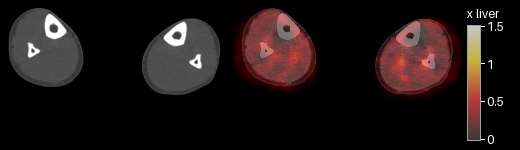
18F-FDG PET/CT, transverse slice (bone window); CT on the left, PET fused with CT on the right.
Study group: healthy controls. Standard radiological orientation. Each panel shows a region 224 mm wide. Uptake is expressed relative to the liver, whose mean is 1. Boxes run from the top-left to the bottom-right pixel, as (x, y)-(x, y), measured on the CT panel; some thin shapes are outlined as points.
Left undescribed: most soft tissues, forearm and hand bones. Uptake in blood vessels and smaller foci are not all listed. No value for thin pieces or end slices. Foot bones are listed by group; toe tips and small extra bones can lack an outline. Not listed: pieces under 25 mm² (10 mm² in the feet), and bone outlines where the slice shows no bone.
The slice passes through the lower legs.
Outlined structures:
- Left fibula: (189, 53)-(201, 68)
- Right fibula: (27, 42)-(39, 57)
- Left tibia: (163, 21)-(187, 47); mean uptake 0.2 times the liver's
- Right tibia: (43, 13)-(66, 39); mean uptake 0.2 times the liver's